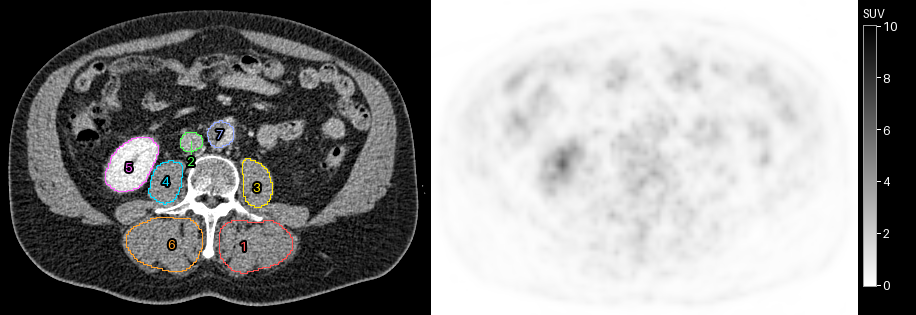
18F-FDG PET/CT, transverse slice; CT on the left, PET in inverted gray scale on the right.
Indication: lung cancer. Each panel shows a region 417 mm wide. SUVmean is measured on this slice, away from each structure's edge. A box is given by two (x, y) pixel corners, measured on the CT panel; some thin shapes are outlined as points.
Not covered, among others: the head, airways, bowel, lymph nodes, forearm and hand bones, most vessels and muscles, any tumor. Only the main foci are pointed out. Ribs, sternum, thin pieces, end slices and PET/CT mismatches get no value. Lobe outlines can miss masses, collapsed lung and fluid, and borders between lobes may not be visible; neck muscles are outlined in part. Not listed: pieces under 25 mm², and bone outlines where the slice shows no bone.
Abdominal level.
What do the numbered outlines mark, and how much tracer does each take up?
1: left deep back muscles, SUVmean 0.7
2: inferior vena cava, SUVmean 1.7
3: left psoas, SUVmean 0.7
4: right psoas, SUVmean 0.9
5: right kidney, SUVmean 2.9
6: right deep back muscles, SUVmean 0.7
7: aorta, SUVmean 1.4
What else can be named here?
Vertebra: outline (207, 155) (226, 158) (233, 163) (238, 172) (233, 201) (246, 211) (231, 207) (226, 214) (216, 218) (213, 253) (209, 258) (203, 254) (207, 247) (207, 223) (202, 214) (192, 208) (182, 213) (156, 211) (172, 208) (185, 199) (191, 168) (196, 160) and (251, 214)-(261, 221); SUVmean 1.8
Increased uptake in or close to the right kidney lies at (126, 151)-(137, 172); peak SUV 6.1 in this picture.